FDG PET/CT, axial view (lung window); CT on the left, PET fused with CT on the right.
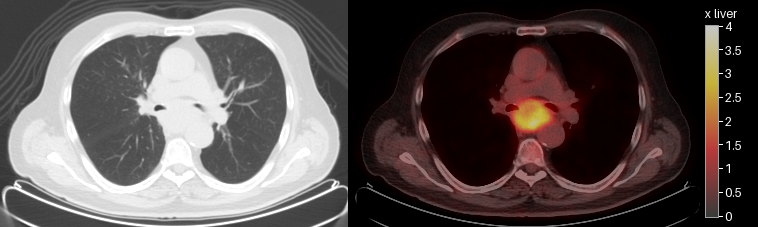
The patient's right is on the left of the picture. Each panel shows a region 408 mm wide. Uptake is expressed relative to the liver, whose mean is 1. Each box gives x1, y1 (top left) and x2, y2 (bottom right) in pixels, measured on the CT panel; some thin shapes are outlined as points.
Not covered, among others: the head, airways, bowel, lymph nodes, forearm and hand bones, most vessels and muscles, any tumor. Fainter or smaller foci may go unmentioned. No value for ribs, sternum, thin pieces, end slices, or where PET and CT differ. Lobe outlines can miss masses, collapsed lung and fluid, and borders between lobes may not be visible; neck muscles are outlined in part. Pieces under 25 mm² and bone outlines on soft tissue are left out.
Thoracic level.
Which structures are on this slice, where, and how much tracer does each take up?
On this slice:
- Left lower lobe: x1=200 y1=118 x2=275 y2=183; mean uptake 0.1 times the liver's
- Right lower lobe: x1=83 y1=115 x2=165 y2=185; mean uptake 0.2 times the liver's
- Left upper lobe: x1=195 y1=33 x2=285 y2=142; mean uptake 0.1 times the liver's
- Right upper lobe: x1=70 y1=35 x2=179 y2=143; mean uptake 0.1 times the liver's
- Aorta: x1=161 y1=48 x2=193 y2=78 and x1=185 y1=120 x2=212 y2=147; mean uptake 0.7 times the liver's
- Pulmonary artery: outline 197,73 204,76 223,111 224,118 221,121 212,116 189,93 163,100 152,98 156,91 185,81; mean uptake 0.6 times the liver's
- Left deep back muscles: x1=183 y1=181 x2=211 y2=198; mean uptake 0.4 times the liver's
- Right deep back muscles: x1=148 y1=181 x2=174 y2=197; mean uptake 0.4 times the liver's
- Left scapula: x1=262 y1=148 x2=309 y2=185
- Right scapula: outline 53,152 80,179 88,184 97,186 100,190 84,184 64,165 50,160 48,156
- Sternum: x1=165 y1=26 x2=194 y2=35
- Vertebrae (parts of two levels): x1=165 y1=139 x2=191 y2=166 and x1=166 y1=171 x2=173 y2=174 and x1=164 y1=173 x2=193 y2=185; mean uptake 0.8 times the liver's
- Right ribs: x1=83 y1=39 x2=104 y2=55 and x1=64 y1=88 x2=70 y2=104 and x1=67 y1=122 x2=77 y2=142 and outline 84,159 106,181 122,187 133,186 148,179 162,167 163,161 165,168 151,184 141,189 115,192 106,189 90,174
- Left ribs: x1=256 y1=35 x2=274 y2=49 and x1=287 y1=87 x2=292 y2=109 and x1=279 y1=126 x2=288 y2=148 and outline 269,164 269,171 259,182 238,192 207,184 193,169 194,166 202,174 223,184 239,185 254,178
There is a focus of increased uptake in the chest, near the midline, next to the aorta and the pulmonary artery (peak uptake 3.5 times the liver's mean), at x1=159 y1=98 x2=200 y2=131.